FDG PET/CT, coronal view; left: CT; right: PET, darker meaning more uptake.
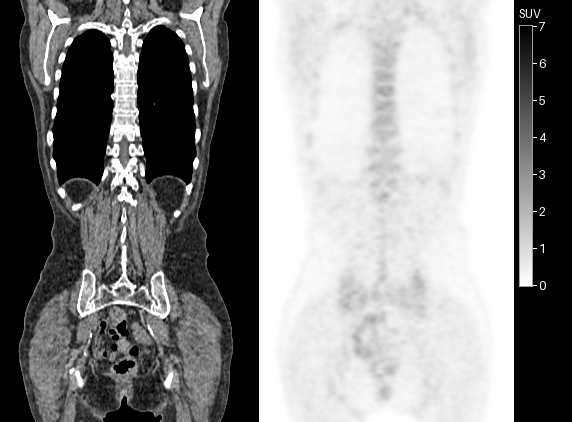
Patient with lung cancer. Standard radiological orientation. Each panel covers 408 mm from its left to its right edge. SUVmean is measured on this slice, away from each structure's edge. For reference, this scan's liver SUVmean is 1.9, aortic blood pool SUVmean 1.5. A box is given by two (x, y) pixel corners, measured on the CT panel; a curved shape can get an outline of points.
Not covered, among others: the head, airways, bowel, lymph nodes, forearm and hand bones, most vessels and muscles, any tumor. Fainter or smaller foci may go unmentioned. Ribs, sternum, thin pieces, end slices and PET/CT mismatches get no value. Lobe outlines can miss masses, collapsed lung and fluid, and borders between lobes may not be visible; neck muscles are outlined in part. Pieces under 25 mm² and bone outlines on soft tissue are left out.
The plane lies in the back part of the trunk.
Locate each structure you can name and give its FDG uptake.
Anatomy and uptake:
- Left lower lobe: (137, 45)-(195, 181); SUVmean 0.3, well below the liver
- Right lower lobe: (53, 58)-(113, 183); SUVmean 0.3, well below the liver
- Left upper lobe: (142, 26)-(185, 55); SUVmean 0.3, well below the liver
- Right upper lobe: (63, 30)-(112, 68); SUVmean 0.3, well below the liver
- Left deep back muscles: (128, 191)-(162, 280) and (130, 0)-(146, 23); SUVmean 0.6
- Right deep back muscles: (83, 191)-(120, 280) and (106, 0)-(122, 25); SUVmean 0.6
- Left gluteus maximus: (176, 291)-(218, 421); SUVmean 0.5
- Right gluteus maximus: (29, 289)-(70, 419); SUVmean 0.5
- Left gluteus medius: (167, 281)-(176, 310)
- Right gluteus medius: (70, 279)-(80, 303)
- Left ilium: (151, 270)-(168, 318); SUVmean 1.4
- Left ischium: (165, 371)-(171, 387)
- Right ilium: (76, 268)-(94, 316); SUVmean 1.4
- Right ischium: (70, 368)-(82, 385)
- Sacrum: (91, 274)-(154, 312); SUVmean 1.3
- Left scapula: outline (199, 6) (201, 6) (199, 23) (204, 43) (207, 85) (204, 85) (206, 76) (203, 63) (204, 51) (198, 24) (183, 16) (185, 13) (192, 13); SUVmean 0.8
- Right scapula: outline (48, 9) (52, 9) (57, 17) (66, 19) (66, 22) (57, 23) (49, 38) (45, 60) (45, 70) (49, 77) (49, 82) (45, 83) (43, 64) (46, 43) (52, 27); SUVmean 1.0
- Vertebrae (parts of 18 levels): (123, 0)-(128, 3) and (124, 9)-(129, 16) and (122, 17)-(131, 27) and (108, 24)-(124, 37) and (127, 24)-(143, 37) and (116, 38)-(122, 48) and (131, 38)-(136, 52) and (115, 54)-(135, 68) and (115, 69)-(134, 83) and (113, 84)-(135, 97) and (113, 99)-(136, 112) and (113, 114)-(135, 127) and (113, 129)-(134, 142) and (113, 144)-(118, 157) and (129, 144)-(135, 155) and (109, 158)-(137, 185) and (111, 178)-(114, 188) and (132, 178)-(138, 190) and (117, 188)-(132, 202) and (133, 201)-(136, 205) and (121, 208)-(126, 222) and (120, 227)-(124, 241) and (121, 246)-(126, 260) and (121, 263)-(126, 271); SUVmean 1.8
- Right ribs: (79, 23)-(107, 31) and (65, 38)-(71, 46) and (110, 39)-(115, 46) and (113, 51)-(116, 59) and (58, 53)-(64, 63) and (113, 64)-(115, 72) and (55, 69)-(60, 80) and (53, 88)-(57, 100) and (51, 107)-(55, 117) and (110, 126)-(113, 134) and (46, 131)-(52, 143) and (106, 146)-(111, 155) and (51, 158)-(54, 168) and (102, 169)-(107, 179) and (58, 188)-(64, 196) and (72, 204)-(80, 209)
- Left ribs: (144, 19)-(168, 31) and (176, 30)-(184, 37) and (136, 39)-(141, 46) and (185, 45)-(191, 53) and (135, 53)-(138, 61) and (190, 62)-(193, 72) and (192, 81)-(195, 95) and (194, 105)-(197, 115) and (135, 126)-(138, 136) and (196, 129)-(199, 142) and (137, 144)-(142, 155) and (193, 158)-(197, 168) and (139, 165)-(144, 175) and (186, 184)-(191, 194) and (174, 210)-(179, 215)